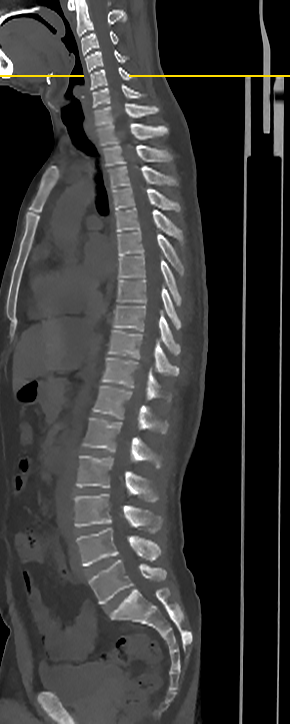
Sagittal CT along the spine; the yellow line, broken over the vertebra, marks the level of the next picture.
The line runs through the body of C5.
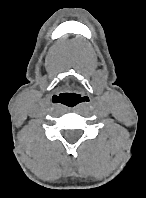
CT, axial slice, soft-tissue window.
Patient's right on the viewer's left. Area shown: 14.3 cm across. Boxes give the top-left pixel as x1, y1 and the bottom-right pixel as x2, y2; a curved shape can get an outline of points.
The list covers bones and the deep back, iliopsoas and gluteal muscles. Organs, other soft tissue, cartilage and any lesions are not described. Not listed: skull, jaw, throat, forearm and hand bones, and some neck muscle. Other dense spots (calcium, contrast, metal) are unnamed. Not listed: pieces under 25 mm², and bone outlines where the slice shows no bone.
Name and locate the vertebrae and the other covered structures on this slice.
| Structure | Location |
|---|---|
| C5 vertebra | x1=41 y1=113 x2=103 y2=160 |